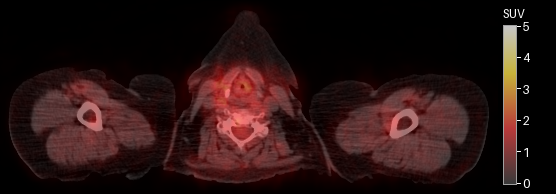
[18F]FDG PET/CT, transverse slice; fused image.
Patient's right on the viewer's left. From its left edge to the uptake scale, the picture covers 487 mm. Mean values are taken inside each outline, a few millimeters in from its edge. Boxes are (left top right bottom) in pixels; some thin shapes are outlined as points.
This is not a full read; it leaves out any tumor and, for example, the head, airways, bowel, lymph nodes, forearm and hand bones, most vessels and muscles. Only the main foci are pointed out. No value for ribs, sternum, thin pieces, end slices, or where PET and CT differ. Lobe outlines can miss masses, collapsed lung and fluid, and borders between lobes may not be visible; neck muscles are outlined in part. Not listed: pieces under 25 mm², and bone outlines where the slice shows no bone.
Middle of the neck.
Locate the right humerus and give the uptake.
At (77 101 101 130); SUVmean about 1.0.
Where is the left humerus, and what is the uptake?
At (390 108 418 137); SUVmean about 0.9.
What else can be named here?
Cervical vertebra: (218 109 267 148); SUVmean about 1.5